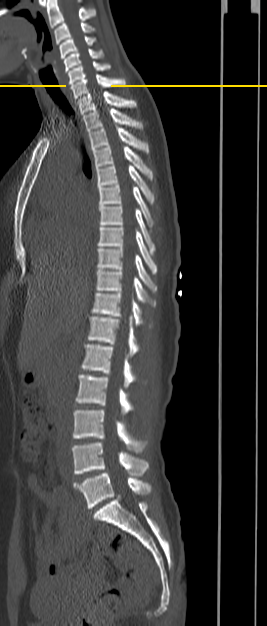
Sagittal CT along the spine; the yellow line, broken over the vertebra, marks the level of the next picture.
Level: C7.
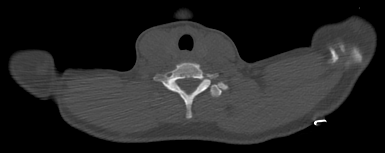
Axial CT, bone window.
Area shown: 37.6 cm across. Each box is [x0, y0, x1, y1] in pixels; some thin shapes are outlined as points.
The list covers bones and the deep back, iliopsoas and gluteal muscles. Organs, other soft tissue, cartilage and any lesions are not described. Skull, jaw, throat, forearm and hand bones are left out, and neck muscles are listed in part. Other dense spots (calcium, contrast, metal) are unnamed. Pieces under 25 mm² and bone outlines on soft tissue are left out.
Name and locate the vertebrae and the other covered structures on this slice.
C7 vertebra at outline 180,64 199,65 203,79 217,73 191,101 191,117 186,117 184,99 164,86 162,81 154,80 155,75 166,73 166,76 171,76 169,72. Part of T1: [211, 84, 220, 95]. Left 1st rib at [218, 83, 227, 89]. The left clavicle is at [328, 49, 337, 62]. The left scapula is at [340, 44, 361, 66]. Left deep back muscles (part) at [195, 95, 220, 118]. Right deep back muscles (part) at [155, 95, 182, 118].